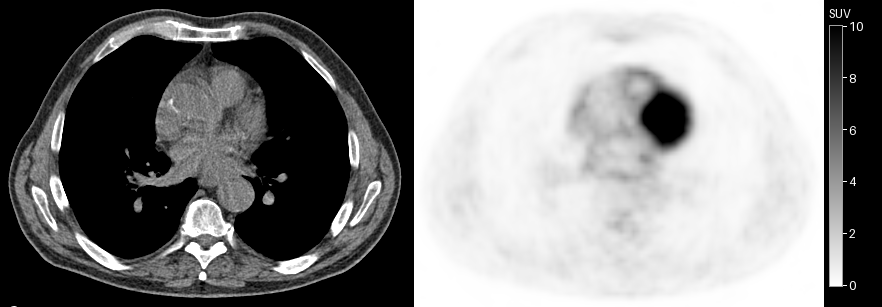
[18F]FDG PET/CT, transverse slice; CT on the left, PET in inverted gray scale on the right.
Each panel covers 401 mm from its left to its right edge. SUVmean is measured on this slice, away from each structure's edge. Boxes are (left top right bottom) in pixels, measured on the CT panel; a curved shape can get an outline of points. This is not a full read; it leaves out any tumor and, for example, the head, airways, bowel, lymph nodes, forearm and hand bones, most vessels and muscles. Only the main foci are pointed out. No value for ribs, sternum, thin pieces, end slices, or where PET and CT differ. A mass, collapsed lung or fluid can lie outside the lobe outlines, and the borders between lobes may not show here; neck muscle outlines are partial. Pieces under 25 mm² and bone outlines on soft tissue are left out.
Chest.
Lower lobe of the left lung (235 151 348 259): mean SUV 0.5. Lower lobe of the right lung (59 108 197 257): mean SUV 0.6. The middle lobe of the right lung is at (67 52 163 145), mean SUV 0.3. Upper lobe of the left lung (212 38 348 167): mean SUV 0.4. The upper lobe of the right lung is at (113 35 200 87), mean SUV 0.3. The heart muscle is at (233 98 269 139), above the display maximum of SUV 10. The left atrium is at (175 128 238 171), mean SUV 2.3. Right atrium (153 91 178 136): mean SUV 3.0. Right ventricle, (210 66 246 102), mean SUV 3.7. The aorta is at (170 81 211 117) and (216 175 254 213), mean SUV 1.9. Left paraspinal muscles, (210 257 257 281), mean SUV 1.0. Right paraspinal muscles (156 255 197 279): mean SUV 0.8. Left scapula at outline 373,182 379,182 378,193 358,221 351,224 363,203 368,186. Right scapula, outline 33,187 44,192 47,207 56,229 50,225 36,203 32,192, mean SUV 1.1. Sternum at (177 24 232 40). Vertebrae (parts of two levels), (185 200 226 236) and (185 245 226 267) and (199 273 204 279), mean SUV 1.9. Right ribs: (95 37 117 60) and (52 114 63 151) and (52 177 68 210) and (161 231 186 256) and outline 78,235 111,255 116,262 129,267 110,268 96,261 82,247 76,237. The left ribs are at (303 52 334 88) and (349 132 359 167) and (332 203 351 236) and (225 227 233 244) and (273 255 315 273).